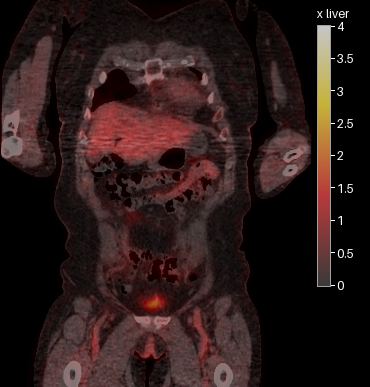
[18F]FDG PET/CT, coronal slice; fused image.
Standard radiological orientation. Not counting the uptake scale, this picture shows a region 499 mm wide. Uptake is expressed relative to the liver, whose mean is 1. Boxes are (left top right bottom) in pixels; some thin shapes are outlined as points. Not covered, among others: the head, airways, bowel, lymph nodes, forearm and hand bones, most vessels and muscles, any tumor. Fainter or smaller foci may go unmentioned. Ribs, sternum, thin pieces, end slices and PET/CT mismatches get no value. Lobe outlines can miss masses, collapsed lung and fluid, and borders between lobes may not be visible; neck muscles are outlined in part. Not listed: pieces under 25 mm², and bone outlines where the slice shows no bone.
The plane lies in the front part of the trunk.
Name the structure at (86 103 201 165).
Liver, here 1.0 times the whole liver's mean.
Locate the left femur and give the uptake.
At (214 362 231 386); mean uptake 0.2 times the liver's.
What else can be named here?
Left femoral artery: (194 306 199 321)
Left upper lobe: (191 69 201 78)
Right ventricle: (169 81 198 103); mean uptake 0.6 times the liver's
Stomach: (147 132 207 172); mean uptake 0.2 times the liver's
Left ribs: (202 73 206 84) and (207 92 212 103) and (213 108 221 121) and (219 129 227 140)
Right pubic bone near the pubic tubercle: (134 317 149 326)
Gallbladder: (86 152 101 163); mean uptake 0.6 times the liver's
Right middle lobe: (91 72 135 109); mean uptake 0.2 times the liver's
Sternum: (144 59 162 83)
Right humerus: (3 110 21 149); mean uptake 0.2 times the liver's
Right ribs: (99 72 106 83) and (88 88 93 97) and (84 108 89 118) and (80 132 85 141)
Right femur: (63 361 80 386); mean uptake 0.2 times the liver's
Left pubic bone near the pubic tubercle: (154 317 170 329)
There is increased uptake at (149 302 156 305) (peak uptake 2.2 times the liver's mean).